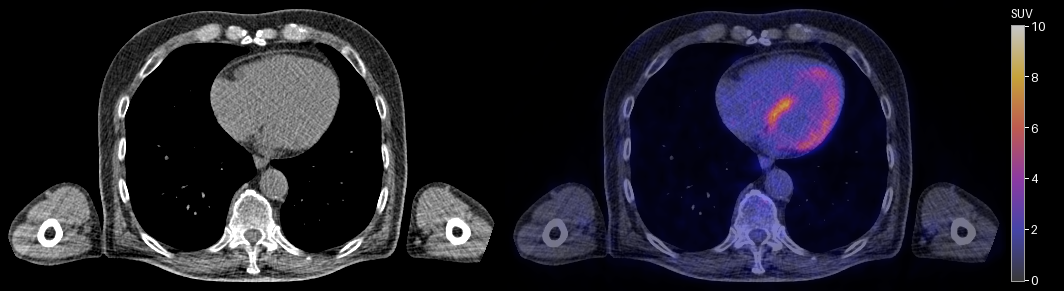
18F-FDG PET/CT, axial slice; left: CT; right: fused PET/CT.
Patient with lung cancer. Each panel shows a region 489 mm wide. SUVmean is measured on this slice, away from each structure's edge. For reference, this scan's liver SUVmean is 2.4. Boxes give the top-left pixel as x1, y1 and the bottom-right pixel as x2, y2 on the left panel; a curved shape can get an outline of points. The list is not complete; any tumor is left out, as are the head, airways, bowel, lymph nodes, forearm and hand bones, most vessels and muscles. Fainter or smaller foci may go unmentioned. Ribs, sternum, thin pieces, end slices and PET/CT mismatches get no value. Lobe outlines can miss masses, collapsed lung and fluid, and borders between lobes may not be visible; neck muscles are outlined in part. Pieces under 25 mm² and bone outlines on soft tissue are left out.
Chest.
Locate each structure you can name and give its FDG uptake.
Left lower lobe, x1=271 y1=114 x2=381 y2=251, SUVmean 0.5, well below the liver. Right lower lobe x1=125 y1=120 x2=255 y2=250: SUVmean 0.4, well below the liver. Right middle lobe, x1=125 y1=43 x2=246 y2=128, SUVmean 0.3, well below the liver. Left upper lobe, outline 319,44 335,49 347,60 364,81 377,109 377,113 365,114 329,134 341,111 344,86, SUVmean 0.4, well below the liver. Myocardium, outline 314,63 326,64 340,77 343,86 340,111 332,127 315,145 306,150 288,150 285,146 306,140 324,124 334,102 333,78 321,70 302,77 292,93 270,112 266,125 262,122 262,109 296,72, SUVmean 3.5, above the liver. The left atrium is at x1=262 y1=128 x2=284 y2=147. The right atrium is at x1=208 y1=75 x2=261 y2=142, SUVmean 1.7, below the liver. Left ventricle x1=267 y1=71 x2=333 y2=145: SUVmean 2.8, above the liver. The right ventricle is at x1=236 y1=54 x2=315 y2=113, SUVmean 1.9, below the liver. Aorta x1=259 y1=168 x2=287 y2=199: SUVmean 1.6, below the liver. Left deep back muscles x1=259 y1=254 x2=307 y2=270: SUVmean 0.8. Right deep back muscles, x1=197 y1=252 x2=246 y2=268, SUVmean 0.7. Left humerus x1=446 y1=217 x2=469 y2=244: SUVmean 0.4. Right humerus x1=38 y1=218 x2=62 y2=247: SUVmean 0.5. The vertebrae (parts of two levels) are at x1=230 y1=191 x2=276 y2=250 and x1=244 y1=246 x2=260 y2=273, SUVmean 1.7. Right ribs at x1=140 y1=58 x2=159 y2=77 and x1=119 y1=97 x2=127 y2=117 and x1=119 y1=138 x2=126 y2=160 and x1=119 y1=180 x2=129 y2=202 and x1=210 y1=228 x2=231 y2=250 and x1=142 y1=235 x2=172 y2=257. The left ribs are at x1=350 y1=55 x2=364 y2=76 and x1=376 y1=97 x2=384 y2=119 and x1=382 y1=146 x2=387 y2=168 and x1=376 y1=188 x2=386 y2=211 and x1=273 y1=226 x2=298 y2=253 and x1=338 y1=240 x2=360 y2=257.